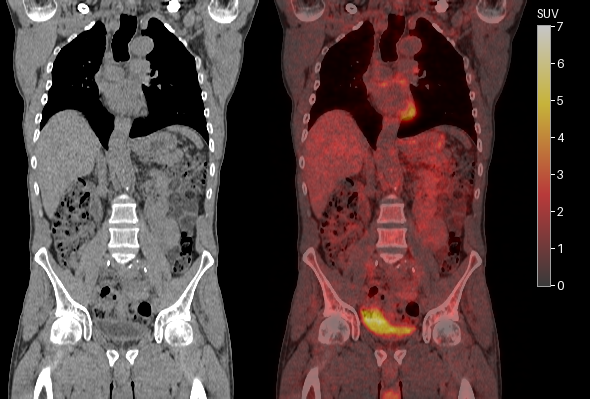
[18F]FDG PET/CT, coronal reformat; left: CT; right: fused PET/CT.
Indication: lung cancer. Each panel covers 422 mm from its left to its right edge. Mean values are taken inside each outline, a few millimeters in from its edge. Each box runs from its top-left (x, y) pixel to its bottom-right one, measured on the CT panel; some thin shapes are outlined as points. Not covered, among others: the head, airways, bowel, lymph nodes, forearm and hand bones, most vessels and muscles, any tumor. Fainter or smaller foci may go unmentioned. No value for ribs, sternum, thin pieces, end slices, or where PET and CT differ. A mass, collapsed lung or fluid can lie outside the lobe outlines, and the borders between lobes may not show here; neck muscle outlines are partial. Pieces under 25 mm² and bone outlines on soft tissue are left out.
The plane lies in the middle of the trunk.
Left adrenal at (138, 157) to (145, 164). Right adrenal at (100, 154) to (103, 158). Bladder, (95, 318) to (142, 338), SUV up to 6.0 here. Liver, (37, 111) to (99, 216), mean SUV 1.7. The lower lobe of the left lung is at (129, 101) to (208, 141), mean SUV 0.3. Lower lobe of the right lung outline (63, 96) (81, 96) (89, 97) (90, 99) (97, 97) (103, 110) (112, 116) (112, 128) (107, 140) (107, 149) (96, 136) (85, 114) (72, 108) (55, 111) (40, 128) (45, 105) (48, 101): mean SUV 0.4. The middle lobe of the right lung is at (48, 73) to (97, 100), mean SUV 0.3. Upper lobe of the left lung (141, 19) to (201, 108): mean SUV 0.4. Upper lobe of the right lung (51, 22) to (105, 74): mean SUV 0.4. Pancreas (161, 152) to (182, 164): mean SUV 1.7. Spleen: outline (171, 126) (186, 127) (201, 140) (203, 147) (199, 149) (191, 139) (180, 132) (169, 130) (168, 127). Stomach with its contents, (131, 133) to (176, 158), mean SUV 1.9. Left atrium (105, 81) to (139, 111): mean SUV 1.4. Aorta, (109, 120) to (131, 186) and (131, 37) to (153, 55), mean SUV 1.1. The left iliac artery is at outline (137, 260) (144, 260) (149, 273) (151, 284) (147, 273) (142, 267) (138, 267) (137, 269) (130, 269) (129, 264) (134, 264) and (152, 296) to (158, 301). Right iliac artery: (101, 260) to (109, 269) and (93, 288) to (97, 293). Left iliac vein: (112, 262) to (137, 276). Left external iliac vein at (152, 302) to (158, 312). Right external iliac vein at (89, 294) to (95, 304). Right iliac vein at (103, 255) to (111, 261). IVC at (96, 155) to (106, 194). Pulmonary artery (104, 67) to (123, 78) and (130, 60) to (146, 72): mean SUV 1.1. The left gluteus medius is at (202, 270) to (221, 325), mean SUV 0.8. Right gluteus medius (23, 273) to (41, 325): mean SUV 0.7. Left gluteus minimus (193, 277) to (208, 329): mean SUV 0.9. Right gluteus minimus, (37, 266) to (52, 325), mean SUV 1.1. Left iliopsoas muscle, outline (144, 225) (146, 225) (158, 245) (168, 266) (171, 279) (183, 275) (198, 259) (198, 269) (193, 278) (168, 306) (160, 306) (157, 290) (152, 284) (146, 265) (143, 242) (141, 241) (141, 230) and (180, 354) to (192, 368), mean SUV 0.8. Right iliopsoas muscle, outline (102, 225) (106, 229) (103, 256) (100, 260) (95, 282) (90, 288) (90, 293) (86, 301) (80, 304) (73, 299) (61, 279) (52, 269) (49, 259) (54, 260) (65, 270) (74, 273) (84, 245) (88, 243) (95, 235) (96, 230) and (53, 350) to (65, 362), mean SUV 0.9. The left iliac bone and acetabulum are at outline (204, 249) (208, 251) (213, 261) (198, 277) (189, 303) (189, 319) (184, 321) (183, 319) (176, 319) (165, 329) (163, 327) (161, 338) (157, 342) (154, 336) (155, 318) (162, 309) (176, 302) (187, 285) (190, 284) (199, 269), mean SUV 1.5. Left pubis, (126, 348) to (137, 364), mean SUV 1.3. Right iliac bone and acetabulum outline (40, 247) (44, 247) (48, 263) (68, 295) (86, 309) (90, 318) (90, 327) (92, 328) (88, 340) (84, 338) (83, 327) (80, 329) (72, 319) (61, 319) (56, 316) (57, 302) (51, 279) (43, 266) (35, 259) (35, 253): mean SUV 1.6. The right pubis is at (107, 350) to (117, 366), mean SUV 1.4. The left clavicle is at (168, 0) to (179, 12), mean SUV 1.0. The right clavicle is at (78, 4) to (87, 12). Left femur, (164, 320) to (192, 346) and (190, 377) to (205, 398), mean SUV 0.8. Right femur, (50, 317) to (81, 344) and (34, 365) to (51, 398), mean SUV 0.8. Left humerus (208, 0) to (237, 23): mean SUV 0.5. The right humerus is at (23, 0) to (56, 21), mean SUV 0.6. Vertebrae (parts of four levels), (120, 195) to (126, 198) and (109, 204) to (137, 222) and (108, 229) to (137, 246) and (112, 253) to (134, 263), mean SUV 1.9. The right ribs are at (85, 22) to (93, 29) and (68, 34) to (75, 42) and (54, 47) to (60, 53) and (47, 64) to (51, 72) and (46, 81) to (51, 89) and (41, 94) to (46, 104) and (35, 114) to (40, 123) and (34, 129) to (38, 141) and (32, 157) to (36, 168) and (35, 182) to (37, 192). The left ribs are at (165, 24) to (173, 33) and (179, 37) to (186, 46) and (195, 56) to (199, 66) and (198, 75) to (201, 83) and (202, 92) to (205, 100) and (204, 109) to (208, 117) and (206, 124) to (211, 132) and (209, 139) to (213, 151) and (210, 163) to (213, 173) and (207, 189) to (210, 198).